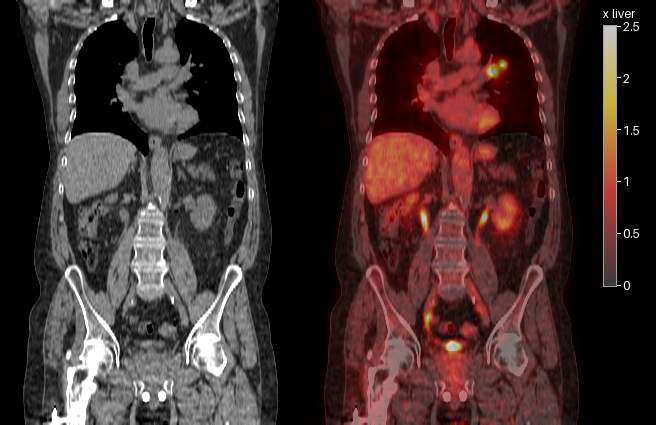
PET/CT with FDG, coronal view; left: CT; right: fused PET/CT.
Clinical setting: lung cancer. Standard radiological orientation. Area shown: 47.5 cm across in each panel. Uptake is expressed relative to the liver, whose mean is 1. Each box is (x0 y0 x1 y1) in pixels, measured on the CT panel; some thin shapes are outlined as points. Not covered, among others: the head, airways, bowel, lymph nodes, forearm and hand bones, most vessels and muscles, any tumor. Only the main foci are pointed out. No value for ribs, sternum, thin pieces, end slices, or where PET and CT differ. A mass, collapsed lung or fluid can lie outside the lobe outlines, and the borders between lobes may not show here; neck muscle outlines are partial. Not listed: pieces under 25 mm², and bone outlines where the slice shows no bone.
The plane lies in the middle of the trunk.
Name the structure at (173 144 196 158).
Stomach, mean uptake 1.0 times the liver's.
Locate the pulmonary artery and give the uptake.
At (134 69 175 90); mean uptake 0.7 times the liver's.
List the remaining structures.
Liver: (64 134 135 202); here 1.0 times the whole liver's mean
Left femur: (192 337 226 377); mean uptake 0.1 times the liver's
Right kidney: (106 194 116 202)
Right upper lobe: (75 22 138 102); mean uptake 0.3 times the liver's
Aorta: (150 147 169 202) and (154 47 178 61); mean uptake 0.8 times the liver's
Right gluteus medius: (46 278 71 355); mean uptake 0.4 times the liver's
Left kidney: (190 194 215 230); mean uptake 1.0 times the liver's
Left ventricle: (176 112 181 121)
Right ribs: (105 16 116 21) and (89 28 95 33) and (75 44 82 49) and (69 59 75 68) and (68 78 74 83) and (69 94 74 102) and (70 109 75 121) and (65 131 70 143) and (62 156 66 165) and (59 184 62 193)
Right thyroid lobe: (139 6 143 15)
Right iliac vein: outline 132,284 134,287 134,293 131,302 129,303 126,311 123,312 123,315 122,309
Right adrenal gland: (128 159 135 174)
Right iliopsoas: outline 126,231 132,231 128,277 123,296 118,305 115,306 112,321 107,324 102,316 99,315 97,309 89,302 84,281 86,281 94,294 106,293 111,262; mean uptake 0.4 times the liver's
Myocardium: (176 103 198 133); mean uptake 1.1 times the liver's
Right ilium and acetabulum: outline 71,266 77,266 79,269 86,299 95,309 97,315 108,325 109,330 117,341 118,365 116,365 115,356 110,355 105,349 93,349 92,346 85,346 87,328 83,309 75,291 72,290 69,281 65,277 66,269 70,269; mean uptake 0.4 times the liver's
Left adrenal gland: (177 166 186 180)
Left clavicle: (186 0 195 5)
Left ribs: (187 16 199 21) and (210 25 217 30) and (223 41 229 46) and (230 53 237 61) and (235 72 240 80) and (236 94 242 102) and (238 112 244 121) and (243 134 248 146) and (247 162 250 171) and (249 187 253 199)
Right middle lobe: (72 94 128 130); mean uptake 0.3 times the liver's
Right femur: (67 344 112 424) and (67 353 69 358); mean uptake 0.3 times the liver's
Left pubic bone: (163 378 172 393)
Pancreas: (190 166 214 180); mean uptake 0.4 times the liver's
Vertebrae (parts of four levels): (141 203 161 215) and (136 219 163 240) and (132 244 164 265) and (135 269 166 290); mean uptake 0.5 times the liver's
Right gluteus minimus: (70 297 84 349); mean uptake 0.4 times the liver's
Left atrium: (138 91 178 127); mean uptake 0.8 times the liver's
Right lower lobe: outline 126,119 131,119 132,124 145,134 146,152 142,152 130,140 129,136 121,136 120,133 115,133 114,130 88,130 88,128 94,128 95,125 101,125 102,122 112,122 113,125 118,125 119,122 125,122 and (72 131 80 136); mean uptake 0.4 times the liver's
Portal and splenic vein: (187 166 194 171)
Left upper lobe: (176 19 239 124); mean uptake 0.3 times the liver's
Left iliac vein: outline 165,278 167,278 167,280 170,281 170,283 174,287 175,293 177,294 177,299 179,300 180,305 183,306 183,308 185,309 187,316 187,324 185,325 185,327 185,325 182,324 179,315 178,300 176,299 175,296 168,296 168,294 165,293 164,284 163,283
Urinary bladder: (141 344 151 349)
Left ilium and acetabulum: outline 228,266 237,266 240,269 240,280 232,287 225,300 218,322 220,340 217,340 216,343 212,343 211,340 205,340 204,343 200,343 193,352 188,353 188,361 186,361 185,344 189,334 219,296; mean uptake 0.3 times the liver's
Left gluteus minimus: (222 297 237 349); mean uptake 0.3 times the liver's
Left iliopsoas: outline 168,231 172,237 176,237 189,259 194,275 194,293 196,297 199,297 203,291 214,291 219,278 223,278 220,293 197,321 192,321 190,318 186,303 178,293 170,271 and (216 381 222 390); mean uptake 0.3 times the liver's
Right clavicle: (102 0 112 5)
Left lower lobe: (181 122 242 136)
Left gluteus medius: (235 281 251 349); mean uptake 0.3 times the liver's
Right pubic bone: (134 381 143 396)
On PET there is increased uptake at (181 212 185 221), in or next to the left kidney (peak over 2.5 x liver, where the scale ends).
Focal uptake in the left lung field, in or next to the left upper lobe, at (186 59 205 77): peak over 2.5 x liver, where the scale ends.
There is also increased uptake at (124 316 128 321) (peak over 2.5 x liver, where the scale ends), outside the named organs. Uptake is also increased at (121 212 125 227) (peak over 2.5 x liver, where the scale ends).